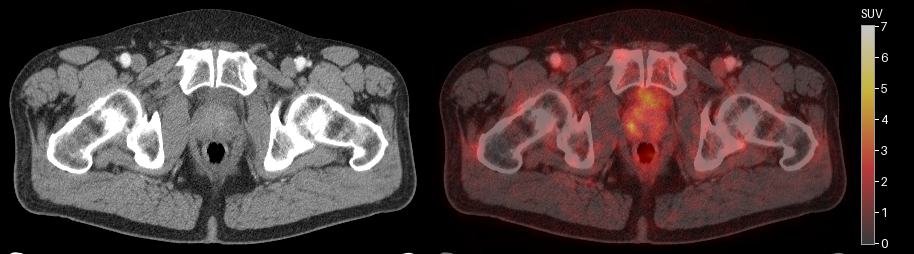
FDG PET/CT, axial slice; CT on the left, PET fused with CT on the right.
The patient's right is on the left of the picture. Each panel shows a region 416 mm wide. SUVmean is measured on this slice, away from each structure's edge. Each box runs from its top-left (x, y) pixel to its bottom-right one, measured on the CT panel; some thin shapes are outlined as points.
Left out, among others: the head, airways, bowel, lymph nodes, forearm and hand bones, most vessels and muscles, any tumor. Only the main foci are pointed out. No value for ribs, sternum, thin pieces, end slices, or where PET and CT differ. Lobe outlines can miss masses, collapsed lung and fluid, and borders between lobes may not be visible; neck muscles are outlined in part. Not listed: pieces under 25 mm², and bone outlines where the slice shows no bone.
Pelvis.
The urinary bladder is at (201, 90) to (235, 103), peak SUV 4.1 in this picture. Left femoral artery at (295, 58) to (305, 67). The right femoral artery is at (121, 53) to (129, 64). Left femoral vein at (281, 58) to (295, 75). The right femoral vein is at (132, 55) to (145, 69). Left gluteus maximus, (229, 170) to (394, 227), SUVmean 0.6. Right gluteus maximus (39, 173) to (195, 227): SUVmean 0.6. Left iliopsoas, (310, 62) to (355, 107), SUVmean 0.7. Right iliopsoas (82, 61) to (115, 89): SUVmean 0.7. Left acetabulum and ischium, (264, 105) to (312, 170), SUVmean 1.1. The left pubic bone is at (216, 51) to (255, 95), SUVmean 1.7. Right ischium (127, 111) to (163, 167): SUVmean 1.1. Right pubic bone, (176, 48) to (214, 94), SUVmean 1.5. Left femur (286, 92) to (387, 170): SUVmean 0.7. Right femur (47, 88) to (143, 173): SUVmean 0.6.